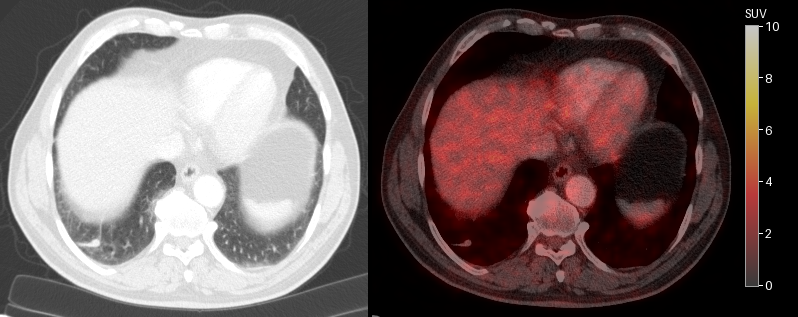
PET/CT with FDG, axial slice (lung window); CT on the left, PET fused with CT on the right.
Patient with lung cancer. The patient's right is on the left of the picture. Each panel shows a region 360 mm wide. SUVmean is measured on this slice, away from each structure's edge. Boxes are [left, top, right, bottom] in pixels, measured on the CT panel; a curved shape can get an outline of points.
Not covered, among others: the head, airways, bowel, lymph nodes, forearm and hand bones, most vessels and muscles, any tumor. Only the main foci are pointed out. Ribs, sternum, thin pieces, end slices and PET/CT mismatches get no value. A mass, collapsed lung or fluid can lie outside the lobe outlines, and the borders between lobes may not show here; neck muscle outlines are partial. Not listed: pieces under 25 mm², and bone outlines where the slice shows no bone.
Level of the lung bases and upper abdomen.
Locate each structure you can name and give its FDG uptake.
[{"structure": "liver", "location": "[60, 82, 173, 206]", "uptake": "SUVmean 2.7"}, {"structure": "left lower lobe", "location": "outline 324,130 322,184 313,214 296,246 287,257 268,266 243,267 229,260 214,241 217,229 214,218 226,198 226,185 218,170 239,165 243,203 248,214 264,228 274,227 297,212 308,192 314,175 317,141 314,133", "uptake": "SUVmean 0.8"}, {"structure": "right lower lobe", "location": "outline 54,142 63,190 89,218 103,221 129,203 149,165 157,161 173,165 176,171 174,184 157,199 153,238 139,254 119,264 98,263 87,257 70,238 55,201", "uptake": "SUVmean 0.9"}, {"structure": "right middle lobe", "location": "outline 123,33 173,36 177,40 165,49 138,50 116,75 101,78 81,90 69,104 55,134 61,98 78,68 104,42", "uptake": "SUVmean 0.4"}, {"structure": "left upper lobe", "location": "[284, 67, 325, 132]", "uptake": "SUVmean 0.4"}, {"structure": "spleen", "location": "[254, 201, 290, 218]"}, {"structure": "myocardium", "location": "[211, 67, 277, 157]", "uptake": "SUVmean 2.4"}, {"structure": "left ventricle", "location": "[244, 76, 268, 110]", "uptake": "SUVmean 2.2"}, {"structure": "right ventricle", "location": "[178, 58, 253, 126]", "uptake": "SUVmean 2.2"}, {"structure": "aorta", "location": "[194, 176, 223, 207]", "uptake": "SUVmean 2.1"}, {"structure": "inferior vena cava", "location": "[152, 135, 183, 158]", "uptake": "SUVmean 2.1"}, {"structure": "left deep back muscles", "location": "[192, 258, 237, 289]", "uptake": "SUVmean 0.8"}, {"structure": "right deep back muscles", "location": "[127, 258, 180, 284]", "uptake": "SUVmean 1.0"}, {"structure": "sternum", "location": "[182, 29, 200, 36]"}, {"structure": "vertebrae (parts of three levels)", "location": "[155, 191, 206, 221] and [166, 228, 196, 237] and [191, 241, 202, 247] and [164, 245, 202, 263] and [184, 270, 191, 281]"}, {"structure": "right ribs", "location": "[78, 54, 88, 64] and [50, 90, 60, 124] and [46, 155, 53, 186] and outline 57,221 62,224 69,240 89,261 104,270 116,272 100,274 84,263 64,240 and [152, 223, 164, 249]"}, {"structure": "left ribs", "location": "[301, 63, 308, 77] and [320, 93, 330, 120] and [323, 145, 330, 174] and [297, 205, 319, 250] and outline 212,225 214,229 211,234 211,241 214,247 238,271 228,268 219,261 204,241 204,234"}]